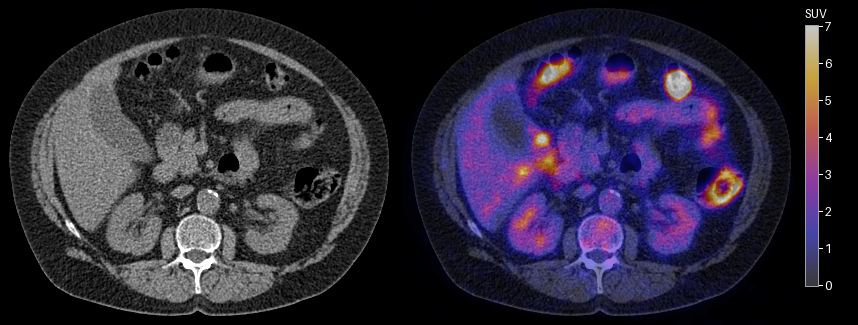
PET/CT with FDG, transverse slice; CT on the left, PET fused with CT on the right.
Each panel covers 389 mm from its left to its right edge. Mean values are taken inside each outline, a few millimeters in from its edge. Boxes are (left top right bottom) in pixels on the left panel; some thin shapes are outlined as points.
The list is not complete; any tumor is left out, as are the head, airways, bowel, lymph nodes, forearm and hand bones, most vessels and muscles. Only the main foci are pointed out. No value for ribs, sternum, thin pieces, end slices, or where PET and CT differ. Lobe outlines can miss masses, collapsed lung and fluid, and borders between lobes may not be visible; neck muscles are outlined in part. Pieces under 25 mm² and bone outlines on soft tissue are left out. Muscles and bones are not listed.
The slice passes through the abdomen.
On this slice:
Gallbladder: (90 85 150 161); SUVmean about 0.8 away from the focus
Left kidney: (244 193 297 252); SUVmean about 2.4
Right kidney: (106 193 160 254); SUVmean about 2.8
Liver: (52 65 139 231); SUVmean about 1.9 outside the focus
Pancreas: (175 129 199 174); SUVmean about 1.5
Stomach: (197 50 236 83) and (177 99 183 109); SUVmean about 1.9; in or next to it: peak SUV 4.4 in this picture
Aorta: (197 189 219 212); SUVmean about 1.9
Inferior vena cava: (172 186 193 197)
Increased uptake in or close to the right kidney lies at (115 211 130 227); peak SUV 4.8 in this picture.
A focus of increased uptake lies at the edge of the gallbladder, at (132 132 147 146); peak over SUV 7, where the scale ends. A focus of increased uptake lies over the liver, at (115 166 126 176); peak SUV 6.6 in this picture.
There is also increased uptake at (263 70 289 100), (302 125 317 141) and (306 111 312 119) (brightest of these: peak over SUV 7, where the scale ends), outside the named organs. Uptake is also increased at (304 169 340 205), (134 59 168 87) and (133 153 155 173) (brightest of these: peak over SUV 7, where the scale ends).